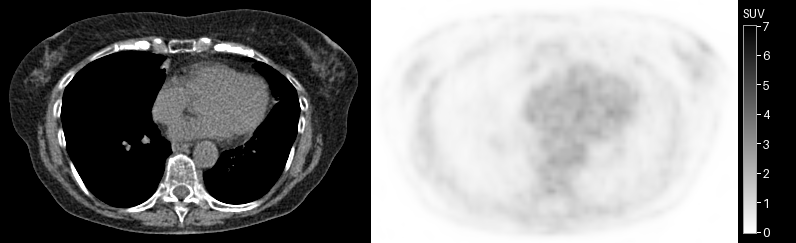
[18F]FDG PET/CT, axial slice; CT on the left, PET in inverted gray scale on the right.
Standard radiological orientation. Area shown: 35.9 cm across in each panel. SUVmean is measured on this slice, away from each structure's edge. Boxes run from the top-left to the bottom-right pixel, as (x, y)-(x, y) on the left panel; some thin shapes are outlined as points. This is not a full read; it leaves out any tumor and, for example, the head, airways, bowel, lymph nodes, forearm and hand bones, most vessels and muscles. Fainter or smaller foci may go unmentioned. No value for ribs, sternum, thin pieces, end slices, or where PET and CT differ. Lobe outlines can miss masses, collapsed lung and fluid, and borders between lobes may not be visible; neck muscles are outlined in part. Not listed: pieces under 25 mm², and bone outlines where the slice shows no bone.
Thoracic level.
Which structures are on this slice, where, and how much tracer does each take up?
Lower lobe of the left lung, (203, 112)-(298, 203), mean SUV 0.6. Lower lobe of the right lung (62, 76)-(170, 206): mean SUV 0.5. Middle lobe of the right lung (74, 52)-(164, 106): mean SUV 0.4. The upper lobe of the left lung is at (254, 63)-(299, 114), mean SUV 0.6. Heart muscle, outline (243, 75) (259, 76) (266, 81) (270, 90) (269, 112) (252, 134) (242, 139) (230, 139) (228, 133) (244, 129) (256, 117) (262, 99) (259, 87) (249, 82) (242, 83) (224, 99) (202, 98), mean SUV 1.6. Left atrium, (170, 113)-(227, 139), mean SUV 1.9. Right atrium (151, 80)-(189, 125): mean SUV 1.8. Left ventricle (199, 83)-(261, 132): mean SUV 1.9. Right ventricle, (179, 63)-(244, 100), mean SUV 1.6. Aorta (193, 141)-(218, 168): mean SUV 2.1. The left paraspinal muscles are at (186, 207)-(222, 225), mean SUV 1.1. Right paraspinal muscles, (142, 207)-(176, 223), mean SUV 1.1. Sternum: (168, 41)-(197, 52). Vertebrae (parts of two levels) (162, 156)-(207, 208) and (174, 206)-(187, 220): mean SUV 1.7. Right ribs: (91, 47)-(117, 60) and (59, 73)-(73, 88) and (54, 101)-(61, 115) and (59, 130)-(65, 146) and (71, 164)-(88, 196) and (128, 185)-(163, 211). Left ribs at (251, 52)-(267, 62) and (288, 76)-(301, 89) and (299, 98)-(307, 109) and (299, 118)-(304, 132) and (285, 147)-(293, 171) and outline (199, 185) (207, 195) (220, 203) (233, 206) (248, 203) (256, 203) (256, 205) (239, 211) (217, 209) (209, 205) (201, 196).